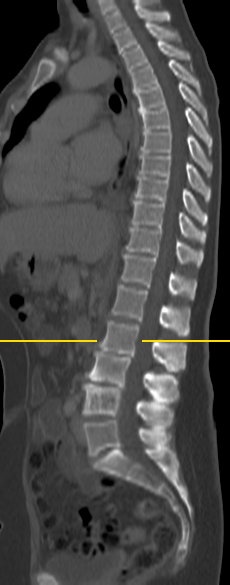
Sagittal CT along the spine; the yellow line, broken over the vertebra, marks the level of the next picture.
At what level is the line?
The line runs through the body of L2.
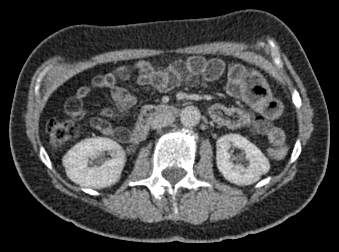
Axial CT, soft-tissue window.
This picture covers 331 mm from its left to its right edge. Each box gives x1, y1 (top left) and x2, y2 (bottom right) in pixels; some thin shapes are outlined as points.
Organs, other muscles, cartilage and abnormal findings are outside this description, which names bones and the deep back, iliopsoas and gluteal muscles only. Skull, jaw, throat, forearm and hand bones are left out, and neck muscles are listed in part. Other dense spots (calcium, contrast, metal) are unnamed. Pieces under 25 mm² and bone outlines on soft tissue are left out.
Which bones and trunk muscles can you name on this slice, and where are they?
L2 at x1=131 y1=130 x2=208 y2=195. Left rib 10 at x1=292 y1=91 x2=300 y2=106. Left rib 11: x1=292 y1=140 x2=300 y2=161. Left rib 12: x1=257 y1=177 x2=270 y2=186. Right rib 11 at x1=40 y1=147 x2=50 y2=167. Right rib 12: x1=81 y1=188 x2=97 y2=193. Left paraspinal muscles at x1=180 y1=188 x2=239 y2=221. Right paraspinal muscles: x1=108 y1=190 x2=170 y2=219. Left psoas muscle: x1=197 y1=142 x2=213 y2=176. The right psoas muscle is at x1=134 y1=147 x2=148 y2=176.